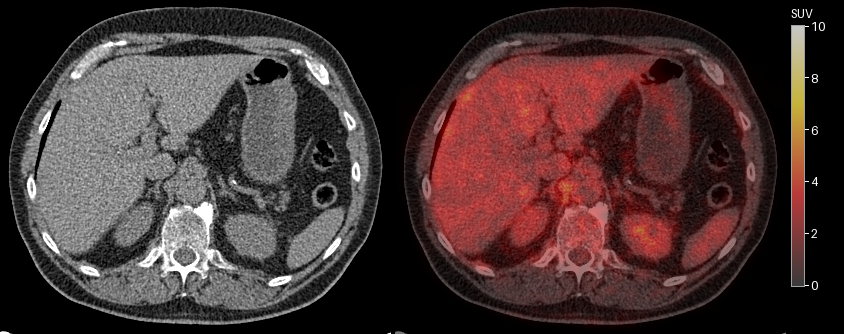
18F-FDG PET/CT, axial slice; left: CT; right: fused PET/CT.
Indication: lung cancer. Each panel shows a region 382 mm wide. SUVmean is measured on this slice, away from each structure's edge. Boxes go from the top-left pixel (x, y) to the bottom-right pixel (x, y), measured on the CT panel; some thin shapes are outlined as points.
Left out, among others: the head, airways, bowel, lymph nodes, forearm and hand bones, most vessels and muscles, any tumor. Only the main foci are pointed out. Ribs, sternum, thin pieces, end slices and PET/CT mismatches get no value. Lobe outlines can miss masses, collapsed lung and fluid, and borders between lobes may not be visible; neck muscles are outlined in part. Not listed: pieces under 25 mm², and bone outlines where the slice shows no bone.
The slice passes through the abdomen.
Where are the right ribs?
At (40, 110) to (51, 131) and (27, 175) to (34, 197) and (43, 232) to (57, 251) and (138, 248) to (159, 266) and (80, 266) to (97, 274).
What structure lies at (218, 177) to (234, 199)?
Left adrenal gland.
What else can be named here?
Aorta: (177, 175) to (206, 202); SUVmean 2.3, similar to the liver
Spleen: (287, 207) to (343, 268); SUVmean 2.2, below the liver
Vertebra: (161, 206) to (208, 283); SUVmean 2.6
Portal and splenic vein: (129, 124) to (157, 154) and (254, 194) to (263, 203)
Left deep back muscles: (189, 272) to (265, 306); SUVmean 0.8
Right kidney: (113, 203) to (153, 245); SUVmean 3.0, similar to the liver
Left kidney: (224, 214) to (276, 259); SUVmean 3.1, similar to the liver
Right adrenal gland: (146, 180) to (162, 199)
Inferior vena cava: (144, 154) to (174, 179); SUVmean 2.7, similar to the liver
Liver: (37, 53) to (262, 251); SUVmean 2.7
Left ribs: (344, 112) to (354, 128) and (352, 163) to (359, 180) and (324, 238) to (340, 257) and (213, 251) to (236, 268) and (269, 275) to (291, 285)
Right deep back muscles: (98, 269) to (177, 300); SUVmean 0.7
Pancreas: (280, 192) to (288, 205)
Stomach: (238, 57) to (296, 182); SUVmean 1.3, below the liver
Increased uptake in or close to the left kidney lies at (238, 226) to (253, 241); peak SUV 5.1 in this picture.
Further areas of uptake in the abdomen or pelvis: (164, 183) to (177, 202); peak SUV 4.9 in this picture.